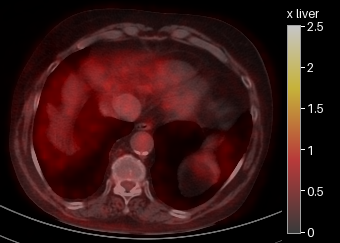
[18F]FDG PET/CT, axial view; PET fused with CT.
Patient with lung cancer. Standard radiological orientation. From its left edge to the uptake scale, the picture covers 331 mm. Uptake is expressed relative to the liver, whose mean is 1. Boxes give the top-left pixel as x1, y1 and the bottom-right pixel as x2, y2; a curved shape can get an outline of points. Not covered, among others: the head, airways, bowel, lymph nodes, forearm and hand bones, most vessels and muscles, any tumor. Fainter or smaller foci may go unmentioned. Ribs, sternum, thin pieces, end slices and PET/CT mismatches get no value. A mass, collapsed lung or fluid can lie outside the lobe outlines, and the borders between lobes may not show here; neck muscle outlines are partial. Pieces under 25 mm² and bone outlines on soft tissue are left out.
Chest.
[{"structure": "left lower lobe", "location": "x1=151 y1=115 x2=250 y2=209", "uptake": "mean uptake 0.2 times the liver's"}, {"structure": "right lower lobe", "location": "x1=33 y1=74 x2=132 y2=198", "uptake": "mean uptake 0.3 times the liver's"}, {"structure": "right middle lobe", "location": "outline 85,48 86,54 75,63 67,66 64,73 52,74 66,58"}, {"structure": "myocardium", "location": "x1=166 y1=77 x2=207 y2=117"}, {"structure": "right ventricle", "location": "x1=145 y1=61 x2=193 y2=89"}, {"structure": "aorta", "location": "x1=130 y1=131 x2=152 y2=153", "uptake": "mean uptake 0.6 times the liver's"}, {"structure": "inferior vena cava", "location": "x1=112 y1=93 x2=141 y2=120", "uptake": "mean uptake 0.7 times the liver's"}, {"structure": "left deep back muscles", "location": "x1=131 y1=199 x2=164 y2=220", "uptake": "mean uptake 0.3 times the liver's"}, {"structure": "right deep back muscles", "location": "x1=84 y1=198 x2=122 y2=216", "uptake": "mean uptake 0.3 times the liver's"}, {"structure": "vertebrae (parts of three levels)", "location": "x1=113 y1=159 x2=120 y2=168 and x1=138 y1=168 x2=143 y2=179 and x1=114 y1=180 x2=123 y2=190 and x1=131 y1=182 x2=140 y2=191 and x1=114 y1=189 x2=140 y2=203 and x1=124 y1=207 x2=128 y2=212"}, {"structure": "right ribs", "location": "x1=34 y1=94 x2=39 y2=109 and x1=31 y1=148 x2=42 y2=179 and x1=68 y1=202 x2=84 y2=208"}, {"structure": "left ribs", "location": "x1=242 y1=77 x2=250 y2=88 and x1=251 y1=107 x2=256 y2=122 and x1=222 y1=159 x2=242 y2=188 and x1=145 y1=188 x2=149 y2=196 and x1=168 y1=210 x2=187 y2=217"}]